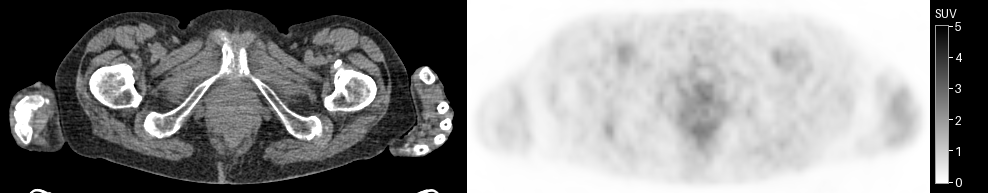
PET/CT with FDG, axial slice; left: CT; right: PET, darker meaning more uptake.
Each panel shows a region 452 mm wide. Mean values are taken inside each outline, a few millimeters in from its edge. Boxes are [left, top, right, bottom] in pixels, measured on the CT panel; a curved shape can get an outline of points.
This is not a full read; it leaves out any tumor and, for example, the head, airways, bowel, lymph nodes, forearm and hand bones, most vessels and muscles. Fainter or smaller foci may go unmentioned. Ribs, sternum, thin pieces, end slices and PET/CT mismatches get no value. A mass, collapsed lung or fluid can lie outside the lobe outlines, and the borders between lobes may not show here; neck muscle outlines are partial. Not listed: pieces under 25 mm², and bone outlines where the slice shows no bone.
Pelvic level.
Left gluteus maximus [268, 118, 371, 164]: mean SUV 0.8. Right gluteus maximus, outline 94,109 110,114 132,134 187,143 191,153 185,158 163,158 103,138 95,133 89,121, mean SUV 0.7. Left ischium and pubis, outline 240,46 247,52 250,73 268,86 289,111 301,117 314,115 320,123 319,134 310,139 297,138 286,128 251,78 238,70, mean SUV 0.8. Right ischium and pubis, outline 218,32 223,32 230,42 233,67 208,86 176,131 160,138 149,133 144,128 147,115 173,111 198,85 218,73 223,57 223,42, mean SUV 0.7. The left femur is at [325, 61, 376, 111], mean SUV 0.7. The right femur is at [89, 64, 140, 107], mean SUV 0.6.